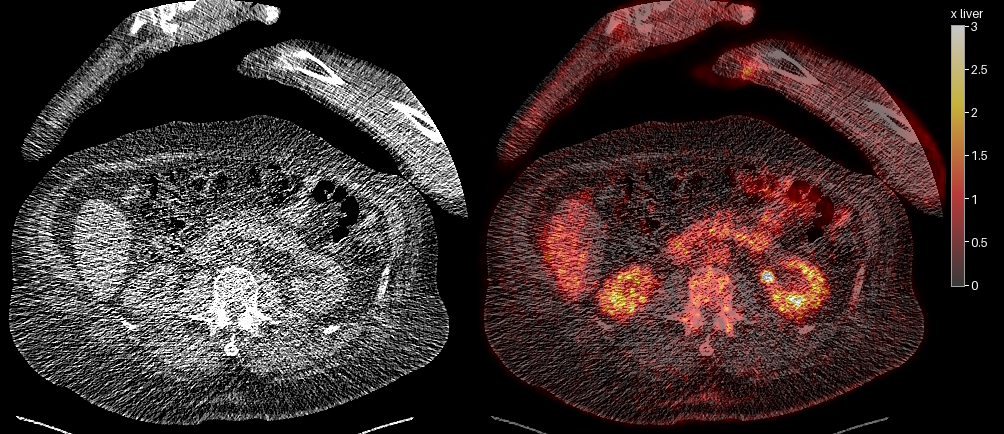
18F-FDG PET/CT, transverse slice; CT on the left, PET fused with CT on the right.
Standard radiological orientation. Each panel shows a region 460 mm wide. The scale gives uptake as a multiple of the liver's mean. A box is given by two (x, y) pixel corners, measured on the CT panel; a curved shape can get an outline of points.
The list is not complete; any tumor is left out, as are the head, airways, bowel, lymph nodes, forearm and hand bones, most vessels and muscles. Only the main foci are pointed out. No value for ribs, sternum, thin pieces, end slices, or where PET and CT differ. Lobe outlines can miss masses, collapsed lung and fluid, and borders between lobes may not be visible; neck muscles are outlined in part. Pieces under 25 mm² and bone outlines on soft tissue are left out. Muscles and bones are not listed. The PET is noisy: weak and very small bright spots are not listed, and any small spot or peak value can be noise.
Abdominal level.
| Structure | Location | Uptake |
|---|---|---|
| left kidney | (291, 254)-(346, 315) | mean uptake 1.6 times the liver's |
| right kidney | (120, 265)-(174, 316) | mean uptake 1.6 times the liver's |
| liver | (72, 199)-(131, 301) | mean uptake on this slice 0.8 times the whole liver's mean |
| pancreas | (206, 222)-(230, 238) | - |
| aorta | (232, 243)-(253, 262) | mean uptake 1.0 times the liver's |
| inferior vena cava | (198, 253)-(211, 264) | - |
Increased uptake in or close to the left kidney lies at (286, 271)-(298, 281), (311, 295)-(329, 308) and (326, 265)-(331, 273); brightest of these: peak above 3 times the liver's mean, the top of the scale. On PET there is increased uptake at (135, 294)-(147, 304) and (154, 303)-(158, 311), in or next to the right kidney (brightest of these: peak above 3 times the liver's mean, the top of the scale).